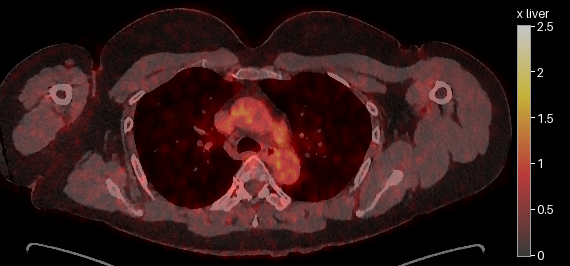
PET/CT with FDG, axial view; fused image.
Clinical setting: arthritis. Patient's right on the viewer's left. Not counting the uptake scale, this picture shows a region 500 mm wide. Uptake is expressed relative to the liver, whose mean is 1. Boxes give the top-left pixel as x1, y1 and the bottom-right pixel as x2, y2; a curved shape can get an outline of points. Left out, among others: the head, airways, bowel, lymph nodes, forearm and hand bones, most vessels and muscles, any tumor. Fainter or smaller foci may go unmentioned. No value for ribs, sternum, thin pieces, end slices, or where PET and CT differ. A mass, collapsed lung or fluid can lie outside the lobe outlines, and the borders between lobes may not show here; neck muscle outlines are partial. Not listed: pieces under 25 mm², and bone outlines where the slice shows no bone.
The slice passes through the chest.
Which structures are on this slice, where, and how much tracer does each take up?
| Structure | Location | Uptake |
|---|---|---|
| left lower lobe | x1=282 y1=168 x2=352 y2=201 | mean uptake 0.3 times the liver's |
| right lower lobe | outline 238,165 225,194 205,206 192,209 178,206 161,194 167,188 214,181 | mean uptake 0.2 times the liver's |
| left upper lobe | x1=259 y1=72 x2=372 y2=175 | mean uptake 0.2 times the liver's |
| right upper lobe | x1=133 y1=67 x2=241 y2=191 | mean uptake 0.2 times the liver's |
| aorta | x1=230 y1=96 x2=269 y2=131 and x1=272 y1=152 x2=300 y2=184 | mean uptake 0.9 times the liver's |
| left deep back muscles | x1=260 y1=204 x2=297 y2=226 | mean uptake 0.3 times the liver's |
| right deep back muscles | x1=215 y1=204 x2=250 y2=226 | mean uptake 0.4 times the liver's |
| left humerus | x1=430 y1=79 x2=452 y2=103 | mean uptake 0.3 times the liver's |
| right humerus | x1=49 y1=82 x2=71 y2=105 | mean uptake 0.3 times the liver's |
| left scapula | outline 396,170 403,175 401,180 395,186 388,187 372,209 363,215 358,215 359,210 366,210 376,200 390,176 | - |
| right scapula | x1=106 y1=179 x2=140 y2=215 | - |
| sternum | x1=234 y1=68 x2=274 y2=79 | - |
| vertebrae (parts of two levels) | x1=237 y1=156 x2=270 y2=181 and x1=223 y1=180 x2=251 y2=210 and x1=258 y1=185 x2=285 y2=209 and x1=252 y1=216 x2=257 y2=226 | mean uptake 0.7 times the liver's |
| right ribs | x1=129 y1=91 x2=143 y2=104 and x1=124 y1=117 x2=133 y2=132 and x1=132 y1=156 x2=153 y2=198 and x1=208 y1=177 x2=237 y2=209 | - |
| left ribs | x1=328 y1=73 x2=348 y2=86 and x1=366 y1=102 x2=377 y2=115 and x1=372 y1=127 x2=379 y2=142 and x1=351 y1=159 x2=370 y2=190 and x1=269 y1=178 x2=290 y2=204 | - |